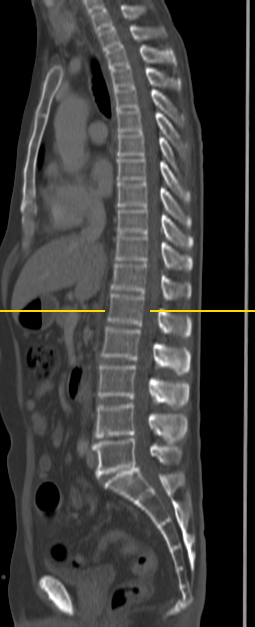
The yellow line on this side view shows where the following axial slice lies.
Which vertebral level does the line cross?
The line runs through the body of L1.
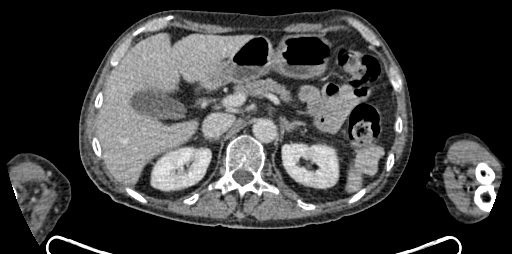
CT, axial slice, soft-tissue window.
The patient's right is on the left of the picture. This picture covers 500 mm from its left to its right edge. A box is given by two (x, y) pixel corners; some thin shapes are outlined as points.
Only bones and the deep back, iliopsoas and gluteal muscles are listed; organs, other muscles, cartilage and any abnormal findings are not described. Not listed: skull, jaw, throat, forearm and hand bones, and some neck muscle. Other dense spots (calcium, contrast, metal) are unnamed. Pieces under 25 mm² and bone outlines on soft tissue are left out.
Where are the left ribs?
At (392, 80)-(400, 88) and (397, 117)-(400, 131) and (388, 154)-(393, 170) and (351, 189)-(365, 201) and (298, 200)-(313, 208).
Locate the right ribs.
At (95, 92)-(102, 105) and (92, 138)-(99, 154) and (126, 189)-(142, 201) and (184, 194)-(197, 204).
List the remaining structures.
L1 vertebra: (209, 135)-(277, 193)
Left deep back muscles: (246, 194)-(300, 219)
Right deep back muscles: (189, 194)-(236, 216)